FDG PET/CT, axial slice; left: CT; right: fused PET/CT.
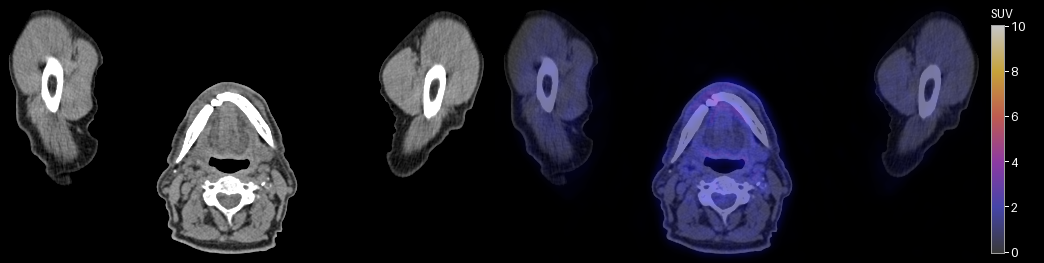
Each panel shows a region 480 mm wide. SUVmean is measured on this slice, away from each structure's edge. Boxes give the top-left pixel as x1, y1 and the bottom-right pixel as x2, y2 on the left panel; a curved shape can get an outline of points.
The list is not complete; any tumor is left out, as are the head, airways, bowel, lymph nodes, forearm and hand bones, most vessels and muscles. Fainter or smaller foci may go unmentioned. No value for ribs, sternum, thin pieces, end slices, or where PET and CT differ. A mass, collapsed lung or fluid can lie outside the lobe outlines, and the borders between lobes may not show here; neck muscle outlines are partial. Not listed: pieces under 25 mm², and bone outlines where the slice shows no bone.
Level of the upper cervical spine.
Left humerus x1=423 y1=64 x2=445 y2=118: SUVmean 0.8. Right humerus, x1=42 y1=57 x2=62 y2=112, SUVmean 1.0. The cervical vertebra is at x1=204 y1=176 x2=258 y2=221, SUVmean 1.8.